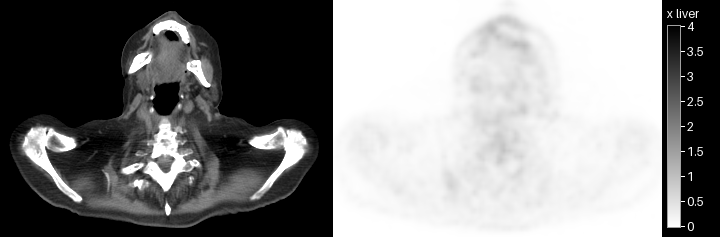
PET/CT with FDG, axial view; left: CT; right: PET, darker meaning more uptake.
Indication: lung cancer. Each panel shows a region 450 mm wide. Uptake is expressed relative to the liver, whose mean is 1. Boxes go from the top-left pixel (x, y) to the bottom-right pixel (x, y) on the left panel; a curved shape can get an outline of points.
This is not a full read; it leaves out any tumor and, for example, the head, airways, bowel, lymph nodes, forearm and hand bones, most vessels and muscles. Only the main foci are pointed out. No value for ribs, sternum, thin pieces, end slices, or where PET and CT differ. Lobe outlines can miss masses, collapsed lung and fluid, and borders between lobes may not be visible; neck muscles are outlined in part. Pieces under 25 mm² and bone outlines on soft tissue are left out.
Lower neck and top of the chest.
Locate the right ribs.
At (122, 164) to (143, 173) and (130, 181) to (137, 186).
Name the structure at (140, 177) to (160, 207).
Right deep back muscles, mean uptake 0.2 times the liver's.
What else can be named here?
Left clavicle: (251, 129) to (287, 148); mean uptake 0.1 times the liver's
Left scapula: outline (286, 131) (299, 133) (303, 137) (304, 151) (269, 186) (261, 189) (286, 155) (285, 146) (288, 141); mean uptake 0.2 times the liver's
Left rib: (192, 160) to (199, 166)
Left deep back muscles: (170, 175) to (190, 204); mean uptake 0.3 times the liver's
Right scapula: outline (38, 128) (47, 129) (44, 151) (50, 164) (60, 179) (80, 197) (79, 200) (62, 189) (53, 177) (27, 153) (24, 145) (26, 137) (32, 129); mean uptake 0.2 times the liver's
Vertebrae (parts of five levels): (157, 124) to (173, 136) and (147, 133) to (184, 148) and (151, 146) to (192, 160) and outline (182, 159) (185, 162) (190, 161) (192, 169) (178, 172) (166, 191) (150, 174) (142, 171) (143, 166) (154, 163) (161, 172) (166, 174) (175, 162) and (138, 180) to (147, 189) and (165, 204) to (169, 214); mean uptake 0.6 times the liver's
Right clavicle: (45, 129) to (74, 150); mean uptake 0.2 times the liver's